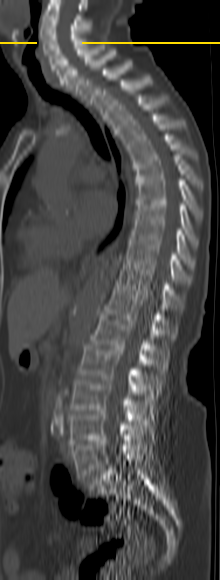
The yellow line on this side view shows where the following axial slice lies.
The line crosses the C4 vertebral body.
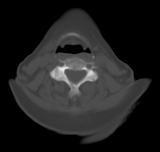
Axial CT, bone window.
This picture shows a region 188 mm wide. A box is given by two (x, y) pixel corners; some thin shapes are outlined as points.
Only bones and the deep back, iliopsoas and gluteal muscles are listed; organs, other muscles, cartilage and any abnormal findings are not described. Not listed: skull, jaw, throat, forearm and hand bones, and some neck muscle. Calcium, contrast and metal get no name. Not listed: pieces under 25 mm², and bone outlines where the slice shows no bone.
Anatomy:
- C4 vertebra: (50, 58)-(97, 97)